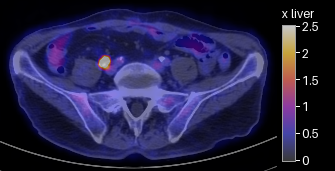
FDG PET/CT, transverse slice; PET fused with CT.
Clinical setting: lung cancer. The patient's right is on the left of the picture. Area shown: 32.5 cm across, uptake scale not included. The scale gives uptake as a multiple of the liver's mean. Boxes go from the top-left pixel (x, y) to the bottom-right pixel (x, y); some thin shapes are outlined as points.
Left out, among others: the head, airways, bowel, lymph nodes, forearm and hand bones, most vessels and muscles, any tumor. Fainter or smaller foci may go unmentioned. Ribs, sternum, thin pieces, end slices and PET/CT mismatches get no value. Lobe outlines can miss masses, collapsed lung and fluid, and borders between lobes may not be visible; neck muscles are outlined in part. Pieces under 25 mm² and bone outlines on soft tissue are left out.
The slice passes through the pelvis.
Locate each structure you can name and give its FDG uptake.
Outlined structures:
Left iliac artery: (159, 56) to (169, 65)
Right iliac artery: (114, 57) to (122, 64)
Left iliac vein: (148, 60) to (163, 72)
Right iliac vein: (105, 64) to (117, 75)
Left paraspinal muscles: (141, 120) to (165, 147); about 0.3 x liver
Right paraspinal muscles: (105, 118) to (131, 147); about 0.3 x liver
Left gluteus medius: outline (249, 79) (252, 84) (242, 96) (202, 122) (192, 124) (196, 113) (208, 101); about 0.3 x liver
Right gluteus medius: outline (25, 79) (42, 85) (65, 99) (80, 121) (72, 120) (32, 90); about 0.4 x liver
Left psoas muscle: (170, 57) to (195, 82); about 0.2 x liver
Left iliacus muscle: outline (233, 71) (236, 71) (229, 80) (215, 87) (198, 91) (190, 88) (207, 79) (226, 75)
Right iliopsoas muscle: (45, 59) to (100, 90); about 0.3 x liver
Left iliac bone: outline (253, 53) (258, 53) (262, 60) (259, 75) (203, 100) (178, 139) (170, 141) (168, 126) (190, 94) (209, 91) (227, 83); about 0.5 x liver
Right iliac bone: outline (20, 50) (27, 54) (32, 65) (46, 80) (64, 90) (85, 94) (88, 105) (105, 126) (100, 142) (93, 138) (73, 104) (64, 95) (43, 83) (16, 73) (13, 57); about 0.5 x liver
Sacrum: outline (151, 86) (168, 92) (187, 94) (187, 98) (166, 112) (154, 106) (142, 122) (137, 135) (121, 108) (106, 111) (87, 96) (91, 93) (113, 91) (118, 87) (143, 89); about 0.5 x liver
Vertebra: (114, 63) to (159, 82)
There is also increased uptake at (99, 56) to (109, 67) (peak above the display maximum of 2.5 x liver), outside the named organs.